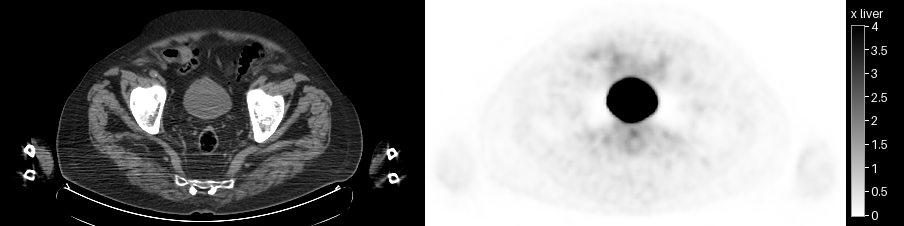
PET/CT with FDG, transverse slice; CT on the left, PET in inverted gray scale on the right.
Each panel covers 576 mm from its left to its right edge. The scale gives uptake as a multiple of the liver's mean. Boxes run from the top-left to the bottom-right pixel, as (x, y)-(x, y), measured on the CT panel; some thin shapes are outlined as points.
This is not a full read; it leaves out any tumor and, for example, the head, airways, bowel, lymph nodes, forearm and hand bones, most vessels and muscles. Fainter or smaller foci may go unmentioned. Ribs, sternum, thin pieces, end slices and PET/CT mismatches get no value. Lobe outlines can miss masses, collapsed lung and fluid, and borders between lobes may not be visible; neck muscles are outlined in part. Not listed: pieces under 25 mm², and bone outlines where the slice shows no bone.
The slice passes through the pelvis.
Outlined structures:
- Urinary bladder: (184, 78)-(231, 118); peak above 4 times the liver's mean, the top of the scale
- Left external iliac or femoral artery: (258, 76)-(265, 84)
- Right external iliac or femoral artery: (150, 71)-(156, 77)
- Left external iliac or femoral vein: (251, 81)-(258, 87)
- Right external iliac or femoral vein: (157, 75)-(165, 84)
- Left gluteus maximus: (233, 149)-(319, 197); mean uptake 0.2 times the liver's
- Right gluteus maximus: (99, 144)-(174, 197); mean uptake 0.3 times the liver's
- Left gluteus medius: (271, 99)-(328, 151); mean uptake 0.2 times the liver's
- Right gluteus medius: (88, 96)-(118, 143); mean uptake 0.3 times the liver's
- Left gluteus minimus: outline (301, 97) (309, 99) (303, 113) (283, 134) (273, 138); mean uptake 0.2 times the liver's
- Right gluteus minimus: outline (108, 94) (114, 96) (138, 125) (139, 130) (128, 127) (111, 111) (107, 104); mean uptake 0.3 times the liver's
- Left iliopsoas: (263, 79)-(296, 94); mean uptake 0.3 times the liver's
- Right iliopsoas: (121, 72)-(154, 87); mean uptake 0.3 times the liver's
- Left ilium and acetabulum: (247, 89)-(283, 141); mean uptake 0.3 times the liver's
- Right ilium and acetabulum: (130, 85)-(165, 133); mean uptake 0.3 times the liver's
- Sacrum: (175, 176)-(233, 194)